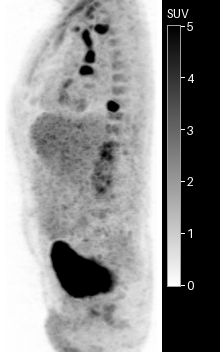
MIP of an FDG PET scan, seen from the left side, shoulders to thighs, in inverted gray scale.
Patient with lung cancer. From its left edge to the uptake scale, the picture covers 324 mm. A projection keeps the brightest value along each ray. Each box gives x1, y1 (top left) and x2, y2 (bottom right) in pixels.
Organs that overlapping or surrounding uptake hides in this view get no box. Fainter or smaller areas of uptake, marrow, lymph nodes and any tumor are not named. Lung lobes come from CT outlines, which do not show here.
[{"structure": "liver", "location": "x1=24 y1=113 x2=113 y2=193", "uptake": "around SUV 2.5 as projected"}, {"structure": "bladder", "location": "x1=48 y1=240 x2=118 y2=301", "uptake": "peak above the display maximum of SUV 5"}, {"structure": "kidney region", "location": "x1=85 y1=138 x2=119 y2=202", "uptake": "peak above the display maximum of SUV 5"}]
Focal uptake at the level of the chest, at x1=105 y1=99 x2=120 y2=112: peak above the display maximum of SUV 5. Focal uptake at the level of the chest, at x1=77 y1=63 x2=94 y2=76: peak above the display maximum of SUV 5. Increased uptake at the level of the chest covers x1=79 y1=27 x2=95 y2=64 (peak above the display maximum of SUV 5). Focal uptake at the level of the chest, at x1=93 y1=23 x2=109 y2=34: peak above the display maximum of SUV 5. Focal uptake at the level of the chest, at x1=70 y1=26 x2=80 y2=33: SUV up to 4.3 here. Focal uptake at the level of the lower neck or upper chest, at x1=67 y1=0 x2=94 y2=17: SUV up to 3.9 here.